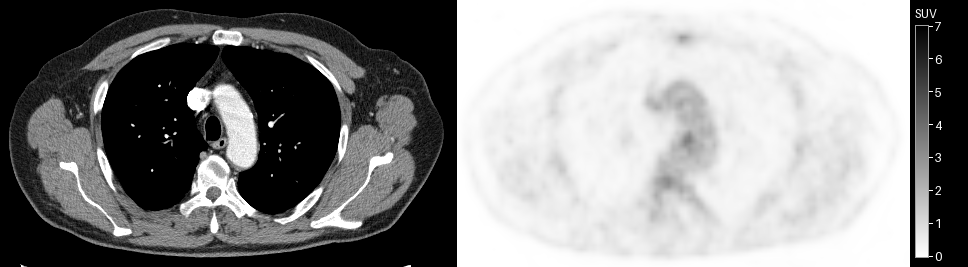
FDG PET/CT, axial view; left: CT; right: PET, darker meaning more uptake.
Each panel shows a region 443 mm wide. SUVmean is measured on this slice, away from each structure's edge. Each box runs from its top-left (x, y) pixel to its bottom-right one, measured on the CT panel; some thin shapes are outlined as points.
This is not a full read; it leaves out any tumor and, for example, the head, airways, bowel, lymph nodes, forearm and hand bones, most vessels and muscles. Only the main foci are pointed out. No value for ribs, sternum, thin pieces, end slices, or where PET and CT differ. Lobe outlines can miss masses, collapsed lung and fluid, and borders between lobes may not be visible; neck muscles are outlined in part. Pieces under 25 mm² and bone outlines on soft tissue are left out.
Thoracic level.
[{"structure": "left lower lobe", "location": "outline (240, 186) (244, 193) (252, 196) (287, 199) (296, 204) (280, 212) (264, 212) (243, 198)"}, {"structure": "left upper lobe", "location": "(223, 46) to (339, 202)", "uptake": "SUVmean 0.4"}, {"structure": "right upper lobe", "location": "(101, 45) to (217, 209)", "uptake": "SUVmean 0.3"}, {"structure": "aorta", "location": "(214, 85) to (256, 167)", "uptake": "SUVmean 1.9"}, {"structure": "left deep back muscles", "location": "(218, 208) to (251, 233)", "uptake": "SUVmean 0.7"}, {"structure": "right deep back muscles", "location": "(177, 208) to (208, 233)", "uptake": "SUVmean 1.1"}, {"structure": "left scapula", "location": "outline (388, 152) (392, 154) (390, 161) (372, 170) (365, 186) (340, 213) (347, 221) (360, 222) (359, 226) (311, 224) (350, 198) (365, 182) (370, 160)"}, {"structure": "right scapula", "location": "outline (61, 162) (73, 162) (76, 165) (79, 183) (85, 195) (97, 204) (117, 226) (127, 228) (130, 232) (119, 235) (113, 233) (111, 221) (100, 209) (84, 198) (78, 187) (75, 175) (71, 171) (62, 168) (60, 166)"}, {"structure": "sternum", "location": "(214, 30) to (241, 44)"}, {"structure": "vertebrae (parts of two levels)", "location": "(211, 157) to (228, 172) and outline (204, 162) (225, 181) (223, 191) (240, 206) (242, 215) (237, 216) (226, 204) (216, 203) (221, 195) (221, 189) (216, 185) (211, 185) (205, 192) (210, 205) (201, 204) (187, 215) (182, 213) (183, 205) (200, 193) (198, 169) and (211, 216) to (217, 232)", "uptake": "SUVmean 2.0"}, {"structure": "right ribs", "location": "(132, 40) to (164, 56) and (94, 82) to (106, 112) and (98, 149) to (114, 190) and (192, 182) to (197, 194)"}, {"structure": "left ribs", "location": "(308, 57) to (339, 88) and (338, 125) to (347, 159) and outline (231, 180) (238, 194) (258, 215) (247, 214) (230, 195) (228, 185) and outline (320, 188) (316, 201) (305, 212) (291, 221) (275, 221) (274, 219) (285, 219) (293, 216) (297, 206)"}]